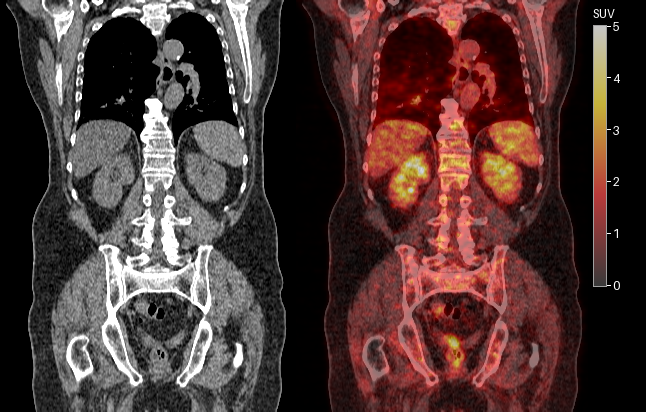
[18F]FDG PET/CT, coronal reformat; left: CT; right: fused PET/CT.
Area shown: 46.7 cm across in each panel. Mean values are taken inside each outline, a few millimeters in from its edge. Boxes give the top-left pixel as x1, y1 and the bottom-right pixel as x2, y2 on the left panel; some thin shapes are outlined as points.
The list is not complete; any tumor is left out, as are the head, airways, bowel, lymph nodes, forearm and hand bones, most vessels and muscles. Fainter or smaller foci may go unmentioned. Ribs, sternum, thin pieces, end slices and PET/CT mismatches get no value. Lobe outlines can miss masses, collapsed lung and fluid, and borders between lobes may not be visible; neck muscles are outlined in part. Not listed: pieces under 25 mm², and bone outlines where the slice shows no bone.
The plane lies in the back part of the trunk.
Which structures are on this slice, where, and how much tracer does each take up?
Left kidney x1=185 y1=152 x2=226 y2=199: mean SUV 2.9, above the liver. Right kidney, x1=92 y1=154 x2=133 y2=207, mean SUV 3.2, above the liver. The liver is at x1=72 y1=120 x2=130 y2=177, mean SUV 2.1. Lower lobe of the left lung, outline 194,66 200,67 204,73 205,80 209,84 220,90 227,90 231,101 232,115 236,118 236,126 222,119 200,121 183,128 177,137 176,143 173,129 171,128 173,114 182,102 183,97 189,96 194,99 199,95 200,91 200,77 and x1=177 y1=73 x2=181 y2=80, mean SUV 1.0, below the liver. The lower lobe of the right lung is at x1=81 y1=64 x2=158 y2=138 and x1=79 y1=118 x2=82 y2=121, mean SUV 1.0, below the liver. The upper lobe of the left lung is at x1=166 y1=13 x2=227 y2=89, mean SUV 0.6, well below the liver. Upper lobe of the right lung, x1=82 y1=19 x2=156 y2=93, mean SUV 0.7, well below the liver. Spleen, x1=193 y1=122 x2=243 y2=166, mean SUV 2.5, above the liver. The aorta is at x1=163 y1=82 x2=182 y2=109 and x1=163 y1=39 x2=182 y2=59, mean SUV 1.6, below the liver. Pulmonary artery at outline 180,64 187,64 196,73 198,77 198,91 195,91 194,82 190,71 182,70 180,68. Left gluteus maximus, x1=244 y1=313 x2=262 y2=359, mean SUV 0.8. Right gluteus maximus at x1=56 y1=311 x2=61 y2=319. Left gluteus medius, x1=209 y1=251 x2=253 y2=323, mean SUV 0.8. Right gluteus medius, x1=59 y1=251 x2=103 y2=336, mean SUV 0.8. The left psoas muscle is at x1=176 y1=180 x2=184 y2=196. The right psoas muscle is at x1=123 y1=178 x2=140 y2=218, mean SUV 0.8. Left pelvic bone, outline 202,318 209,324 211,330 211,338 204,354 203,364 199,372 192,375 184,387 180,387 176,383 176,378 190,360 191,348, mean SUV 1.5. The left iliac bone is at x1=192 y1=245 x2=212 y2=314, mean SUV 1.5. The right pelvic bone is at outline 102,243 109,243 118,249 116,257 121,266 119,274 123,302 117,307 114,315 122,335 128,362 142,378 142,381 137,385 132,385 129,381 129,376 119,370 112,354 102,340 102,326 108,317 106,264 105,258 98,248, mean SUV 1.3. The sacrum is at x1=121 y1=262 x2=195 y2=301, mean SUV 1.7. Right clavicle: x1=91 y1=0 x2=101 y2=5. Left femur: x1=233 y1=345 x2=242 y2=368. The right femur is at x1=66 y1=335 x2=92 y2=381, mean SUV 0.5. Left humerus at x1=232 y1=0 x2=250 y2=5. Right humerus x1=42 y1=0 x2=72 y2=18: mean SUV 0.4. Left scapula outline 226,0 231,0 235,6 246,6 244,27 251,73 250,96 247,102 243,98 246,85 243,58 235,31 235,24 226,5 and x1=212 y1=0 x2=219 y2=3: mean SUV 1.0. Right scapula x1=54 y1=9 x2=73 y2=40 and x1=55 y1=66 x2=61 y2=104 and x1=80 y1=0 x2=87 y2=10: mean SUV 1.4. Vertebrae (parts of 12 levels) x1=132 y1=0 x2=143 y2=1 and x1=143 y1=4 x2=166 y2=20 and x1=146 y1=21 x2=163 y2=33 and x1=148 y1=107 x2=161 y2=117 and x1=144 y1=118 x2=170 y2=134 and x1=143 y1=137 x2=173 y2=151 and x1=141 y1=154 x2=175 y2=171 and x1=143 y1=174 x2=172 y2=190 and x1=143 y1=195 x2=150 y2=205 and x1=164 y1=195 x2=175 y2=207 and x1=131 y1=210 x2=154 y2=229 and x1=161 y1=210 x2=190 y2=231 and x1=131 y1=228 x2=152 y2=246 and x1=161 y1=228 x2=178 y2=250 and x1=166 y1=249 x2=190 y2=265 and x1=127 y1=253 x2=148 y2=265 and x1=145 y1=264 x2=166 y2=271: mean SUV 2.2. Right ribs at x1=113 y1=7 x2=137 y2=16 and x1=93 y1=24 x2=100 y2=29 and x1=84 y1=37 x2=87 y2=44 and x1=78 y1=52 x2=83 y2=61 and x1=77 y1=66 x2=82 y2=72 and x1=76 y1=79 x2=81 y2=85 and x1=76 y1=92 x2=81 y2=100 and x1=75 y1=110 x2=79 y2=121 and x1=71 y1=135 x2=75 y2=143 and x1=68 y1=161 x2=71 y2=169 and x1=72 y1=189 x2=75 y2=198. Left ribs at x1=171 y1=2 x2=191 y2=8 and x1=166 y1=15 x2=169 y2=21 and x1=207 y1=15 x2=212 y2=21 and x1=218 y1=28 x2=221 y2=35 and x1=222 y1=41 x2=226 y2=48 and x1=224 y1=54 x2=228 y2=63 and x1=227 y1=69 x2=231 y2=78 and x1=229 y1=84 x2=233 y2=95 and x1=233 y1=103 x2=236 y2=113 and x1=240 y1=127 x2=242 y2=138 and x1=243 y1=154 x2=245 y2=164 and x1=241 y1=182 x2=243 y2=190 and x1=224 y1=206 x2=226 y2=209.
On PET there is increased uptake at x1=191 y1=161 x2=200 y2=166, x1=202 y1=169 x2=209 y2=175 and x1=211 y1=167 x2=214 y2=168, in or next to the left kidney (brightest of these: SUV up to 4.7 here). Increased uptake in or close to the right kidney lies at x1=102 y1=174 x2=107 y2=179, x1=109 y1=159 x2=128 y2=175 and x1=112 y1=187 x2=116 y2=192; brightest of these: peak above the display maximum of SUV 5.
Further areas of uptake in the abdomen or pelvis: x1=155 y1=339 x2=161 y2=345; SUV up to 4.5 here.